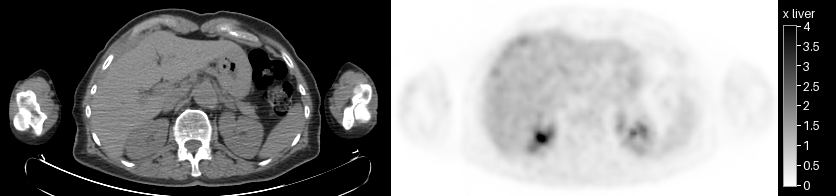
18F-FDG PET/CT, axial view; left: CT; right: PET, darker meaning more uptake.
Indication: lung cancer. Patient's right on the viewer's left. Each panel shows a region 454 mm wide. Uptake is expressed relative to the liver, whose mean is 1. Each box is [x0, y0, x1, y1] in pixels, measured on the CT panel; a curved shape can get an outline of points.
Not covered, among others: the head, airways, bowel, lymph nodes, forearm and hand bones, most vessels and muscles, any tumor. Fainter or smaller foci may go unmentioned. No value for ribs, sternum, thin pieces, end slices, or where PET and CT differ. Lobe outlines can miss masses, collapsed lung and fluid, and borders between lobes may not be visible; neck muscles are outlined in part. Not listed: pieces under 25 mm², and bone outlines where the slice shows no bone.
Abdominal level.
The left kidney is at [219, 112, 263, 157], mean uptake 1.4 times the liver's. Right kidney, [125, 119, 168, 159], mean uptake 1.9 times the liver's. The liver is at outline 160,30 186,39 229,40 240,47 245,55 228,52 207,62 203,68 192,70 185,77 174,80 163,77 149,88 142,89 140,92 145,96 173,89 165,96 158,114 128,134 121,155 110,155 93,128 93,98 111,63 130,51 147,35, here 1.0 times the whole liver's mean. The pancreas is at [236, 101, 255, 118]. Spleen [260, 104, 302, 157]: mean uptake 0.7 times the liver's. Stomach [218, 53, 251, 98]: mean uptake 0.9 times the liver's. Aorta, [192, 84, 217, 106], mean uptake 0.7 times the liver's. The inferior vena cava is at [164, 89, 183, 109]. Portal and splenic vein: [155, 83, 169, 91]. Left deep back muscles [201, 153, 249, 177]: mean uptake 0.4 times the liver's. Right deep back muscles [139, 156, 189, 178]: mean uptake 0.5 times the liver's. Left humerus, [343, 85, 371, 128], mean uptake 0.1 times the liver's. Right humerus, [17, 91, 45, 134], mean uptake 0.1 times the liver's. Vertebrae (parts of two levels), [174, 110, 210, 160] and outline 199,151 204,157 199,158 196,163 199,173 198,175 192,175 191,162 186,158 182,159 182,156 185,153 190,154 194,158, mean uptake 0.7 times the liver's. The right ribs are at [103, 56, 111, 69] and [91, 85, 95, 93] and [86, 106, 89, 116] and [93, 134, 99, 144] and [122, 161, 132, 166]. Left ribs at [283, 54, 292, 67] and [299, 85, 305, 94] and [305, 106, 308, 117] and [292, 135, 299, 145] and [259, 160, 269, 165].
On PET there is increased uptake at [239, 130, 245, 135] and [249, 126, 254, 132], in or next to the left kidney (brightest of these: peak uptake 2.6 times the liver's mean). Increased uptake in or close to the right kidney lies at [141, 130, 161, 147]; peak over 4 x liver, where the scale ends.